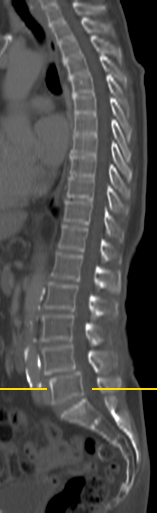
The yellow line on this side view shows where the following axial slice lies.
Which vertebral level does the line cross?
The line runs through the body of L5.
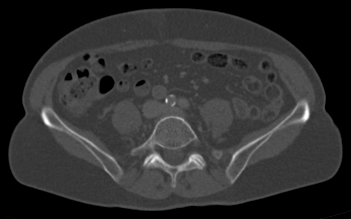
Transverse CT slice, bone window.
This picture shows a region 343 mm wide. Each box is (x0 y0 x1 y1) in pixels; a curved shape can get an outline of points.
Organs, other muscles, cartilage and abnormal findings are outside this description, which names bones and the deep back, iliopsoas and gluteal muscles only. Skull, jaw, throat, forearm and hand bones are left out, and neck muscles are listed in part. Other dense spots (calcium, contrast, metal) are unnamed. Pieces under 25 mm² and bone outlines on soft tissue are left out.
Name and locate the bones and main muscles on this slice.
Labeled structures:
L5: (132 117 196 154) and outline 154,155 158,155 171,166 179,166 193,158 201,168 179,171 174,177 174,185 171,185 172,178 167,171 159,167 148,167
Left iliac bone: outline 305,97 310,106 308,119 291,123 269,137 250,155 241,173 229,184 225,171 232,154 275,128 296,107 300,98
Right iliac bone: outline 43,104 48,104 72,131 88,138 114,158 122,169 118,182 82,143 43,122 40,116
Sacrum: (212 151 221 157)
Left paraspinal muscles: (180 171 222 196)
Right paraspinal muscles: (125 166 168 196)
Left gluteus medius: (251 124 301 163)
Right gluteus medius: outline 52,131 73,138 98,163 88,162 60,147 52,139
Left psoas muscle: (200 100 231 131)
Left iliacus muscle: (240 126 268 142)
Right psoas muscle: (112 101 141 133)
Right iliacus muscle: (75 128 104 145)